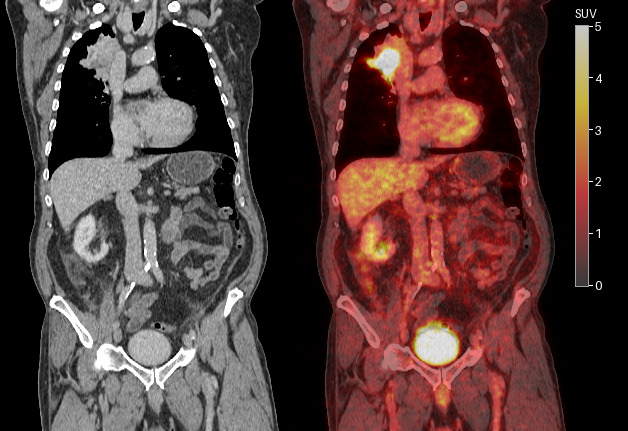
FDG PET/CT, coronal view; left: CT; right: fused PET/CT.
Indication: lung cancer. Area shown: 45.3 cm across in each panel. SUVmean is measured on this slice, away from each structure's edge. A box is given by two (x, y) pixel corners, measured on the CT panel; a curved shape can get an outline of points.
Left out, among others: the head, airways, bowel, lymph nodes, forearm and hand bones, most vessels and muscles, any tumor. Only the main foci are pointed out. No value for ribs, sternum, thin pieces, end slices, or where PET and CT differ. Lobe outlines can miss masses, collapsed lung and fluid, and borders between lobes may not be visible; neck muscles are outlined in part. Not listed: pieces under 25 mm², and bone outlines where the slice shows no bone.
The plane lies in the middle of the trunk.
| Structure | Location | Uptake |
|---|---|---|
| urinary bladder | (134, 332)-(170, 364) | peak above SUV 5, the top of the scale |
| right kidney | (73, 214)-(108, 261) | SUVmean 2.6 |
| liver | (50, 156)-(166, 229) | SUVmean 2.5 |
| left lower lobe | outline (213, 107) (222, 107) (223, 109) (223, 117) (228, 127) (235, 158) (222, 151) (210, 151) (209, 149) (188, 149) (187, 151) (177, 151) (176, 153) (146, 153) (146, 150) (178, 148) (190, 141) (197, 130) (196, 122) (200, 112) | SUVmean 0.3 |
| right lower lobe | (48, 99)-(111, 177) | SUVmean 0.3 |
| right middle lobe | (71, 90)-(109, 117) | SUVmean 0.7 |
| left upper lobe | (155, 24)-(222, 113) | SUVmean 0.5 |
| right upper lobe | (59, 26)-(113, 100) | SUVmean 0.6 |
| pancreas | (171, 182)-(198, 198) | SUVmean 1.4 |
| stomach | (167, 152)-(214, 185) | SUVmean 0.9 |
| left thyroid lobe | (138, 9)-(150, 35) | SUVmean 1.4 |
| right thyroid lobe | (121, 6)-(131, 31) | SUVmean 1.5 |
| myocardium | outline (159, 97) (180, 99) (192, 111) (194, 128) (188, 138) (175, 147) (154, 147) (146, 141) (146, 133) (154, 141) (174, 141) (181, 136) (186, 128) (184, 112) (175, 104) (159, 104) (157, 102) | SUVmean 1.9 |
| left atrium | (131, 101)-(154, 130) | SUVmean 2.0 |
| right atrium | (110, 107)-(139, 143) | SUVmean 1.9 |
| left ventricle | (146, 103)-(185, 141) | SUVmean 2.6 |
| aorta | (143, 219)-(156, 261) and (131, 49)-(154, 65) | SUVmean 1.9 |
| left common iliac artery | (151, 262)-(164, 282) | SUVmean 1.9 |
| left external iliac or femoral artery | (189, 330)-(194, 338) | - |
| right iliac artery | outline (146, 262) (150, 264) (150, 267) (147, 268) (147, 271) (136, 277) (118, 312) (118, 298) (120, 297) (121, 290) (134, 280) and (113, 320)-(119, 329) | SUVmean 1.5 |
| left external iliac or femoral vein | (182, 334)-(192, 348) | SUVmean 1.5 |
| left common iliac vein | (137, 274)-(150, 284) | - |
| right external iliac vein | (113, 328)-(121, 342) | SUVmean 1.8 |
| right common iliac vein | (125, 270)-(135, 280) | - |
| inferior vena cava | (116, 187)-(141, 267) and (112, 137)-(133, 164) | SUVmean 1.8 |
| portal and splenic vein | (163, 191)-(169, 194) | - |
| pulmonary artery | (123, 67)-(155, 91) | SUVmean 1.8 |
| right gluteus medius | (49, 322)-(60, 351) | SUVmean 1.0 |
| left gluteus minimus | (231, 304)-(237, 312) | - |
| right gluteus minimus | (57, 311)-(73, 348) | SUVmean 1.0 |
| left iliopsoas | (196, 298)-(227, 372) | SUVmean 1.1 |
| right iliopsoas | (70, 292)-(113, 344) and (79, 371)-(96, 391) | SUVmean 1.1 |
| left pubic bone | outline (181, 349) (192, 349) (194, 353) (187, 363) (179, 364) (174, 368) (162, 382) (162, 387) (160, 387) (155, 378) (155, 369) (166, 364) | SUVmean 1.4 |
| left ilium | (224, 289)-(241, 316) | SUVmean 1.5 |
| right hip bone | outline (104, 343) (108, 343) (113, 347) (121, 347) (135, 364) (152, 371) (152, 381) (147, 389) (145, 384) (128, 368) (114, 370) (113, 368) (101, 366) (97, 359) (97, 350) | SUVmean 1.3 |
| right ilium | outline (54, 294) (55, 296) (61, 296) (86, 330) (91, 339) (91, 344) (88, 348) (81, 342) (71, 320) (60, 312) (58, 308) (51, 306) (50, 300) | SUVmean 1.2 |
| left clavicle | (168, 2)-(178, 10) | SUVmean 0.6 |
| right clavicle | (93, 4)-(103, 12) | - |
| right femur | (94, 360)-(100, 368) | - |
| right humerus | (40, 0)-(61, 10) | SUVmean 0.8 |
| right ribs | (89, 22)-(100, 29) and (73, 34)-(80, 40) and (63, 49)-(68, 55) and (57, 64)-(63, 72) and (55, 82)-(60, 91) and (52, 99)-(58, 110) and (49, 120)-(55, 130) and (45, 142)-(50, 155) and (43, 169)-(48, 179) and (45, 195)-(50, 205) | - |
| left ribs | (173, 21)-(184, 25) and (193, 28)-(200, 35) and (205, 43)-(211, 51) and (210, 58)-(214, 66) and (214, 77)-(220, 85) and (221, 94)-(226, 104) and (227, 118)-(233, 128) and (234, 142)-(237, 156) and (235, 174)-(239, 185) | - |
On PET there is increased uptake at (127, 324)-(170, 363), in or next to the urinary bladder (peak above SUV 5, the top of the scale). On PET there is increased uptake at (90, 249)-(96, 256), in or next to the right kidney (peak SUV 4.6 in this picture).
There is a focus of increased uptake in the chest, right of the midline, next to the right upper lobe (peak above SUV 5, the top of the scale), at (80, 49)-(112, 80).